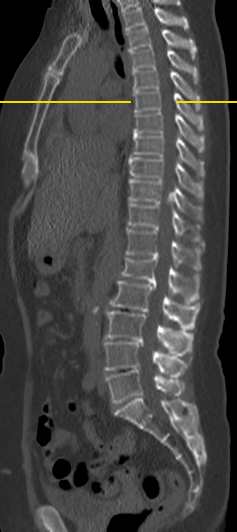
The yellow line on this side view shows where the following axial slice lies.
The line crosses the T6 vertebral body.
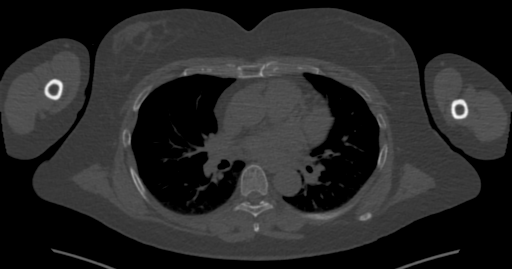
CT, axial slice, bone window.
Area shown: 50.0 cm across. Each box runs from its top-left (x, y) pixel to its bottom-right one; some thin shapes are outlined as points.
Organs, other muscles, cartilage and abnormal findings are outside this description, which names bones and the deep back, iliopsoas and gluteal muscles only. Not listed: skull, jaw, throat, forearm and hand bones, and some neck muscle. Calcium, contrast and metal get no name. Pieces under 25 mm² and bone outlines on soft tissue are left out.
Part of T5: (254, 223) to (257, 230). T6 vertebra at (241, 164) to (267, 196) and (234, 201) to (273, 216). The left 4th rib is at (355, 88) to (370, 100). The left 5th rib is at (377, 114) to (385, 128). The left 6th rib is at (378, 144) to (387, 170). The left 7th rib is at (302, 211) to (340, 219). Right 3rd rib: (181, 69) to (191, 74). The right 4th rib is at (134, 86) to (151, 110). Right 5th rib: (123, 129) to (130, 147). Right 6th rib at (131, 168) to (148, 200). Sternum at (236, 64) to (266, 77). Left humerus at (450, 99) to (468, 119). The right humerus is at (44, 78) to (63, 100). Left scapula at (360, 213) to (370, 219). Left deep back muscles: (261, 211) to (297, 230). Right deep back muscles at (214, 212) to (251, 233).